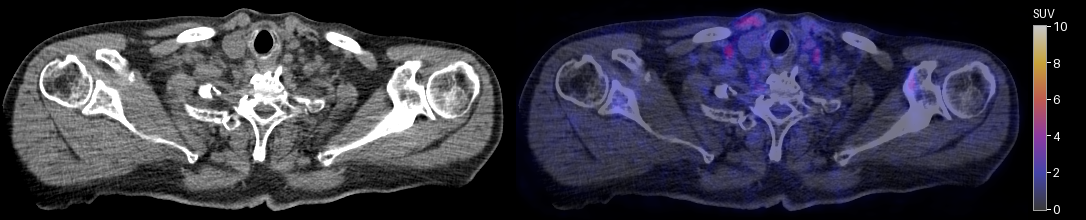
PET/CT with FDG, axial view; CT on the left, PET fused with CT on the right.
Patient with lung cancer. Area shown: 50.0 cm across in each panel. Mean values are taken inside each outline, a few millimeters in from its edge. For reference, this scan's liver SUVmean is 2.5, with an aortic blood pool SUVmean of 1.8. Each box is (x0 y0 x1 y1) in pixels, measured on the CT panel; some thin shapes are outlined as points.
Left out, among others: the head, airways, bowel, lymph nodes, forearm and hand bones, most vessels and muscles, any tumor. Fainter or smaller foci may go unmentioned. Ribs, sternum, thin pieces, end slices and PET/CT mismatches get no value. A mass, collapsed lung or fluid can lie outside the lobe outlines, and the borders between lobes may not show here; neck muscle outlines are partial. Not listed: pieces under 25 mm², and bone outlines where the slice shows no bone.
Level of the thoracic inlet.
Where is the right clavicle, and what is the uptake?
At (175 28 213 43); mean SUV 0.9.
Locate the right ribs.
At (200 85 219 98) and (186 106 227 122).
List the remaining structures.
Left paraspinal muscles: (269 121 299 160); mean SUV 0.9
Right humerus: (39 55 93 107); mean SUV 0.4
Left rib: (301 99 323 111)
Left humerus: (426 62 478 117); mean SUV 0.6
Left clavicle: (327 33 363 54); mean SUV 0.9
Right scapula: outline 101,49 115,51 133,74 132,82 123,91 127,119 145,135 159,134 185,147 196,155 192,161 176,146 163,142 143,143 147,140 105,113 83,112 95,81 112,82 117,78 115,71 97,57 97,51; mean SUV 1.3
Right paraspinal muscles: (224 122 254 160); mean SUV 1.0
Left scapula: outline 409,61 419,62 414,78 424,86 434,118 418,113 407,129 347,151 326,164 320,154 332,145 344,145 359,138 378,121 379,116 394,107 388,84 395,70; mean SUV 1.0
Vertebrae (parts of three levels): (252 68 283 91) and outline 252,92 262,97 286,95 284,99 292,106 306,109 304,117 287,117 275,124 264,141 263,160 253,159 256,134 252,123 235,110 242,98 and (224 115 238 130); mean SUV 0.9
Focal uptake in the lower neck, right of the midline, at (209 46 216 56): SUV up to 4.4 here. There is a focus of increased uptake in the lower neck, right of the midline (SUV up to 4.0 here), at (225 17 240 23).